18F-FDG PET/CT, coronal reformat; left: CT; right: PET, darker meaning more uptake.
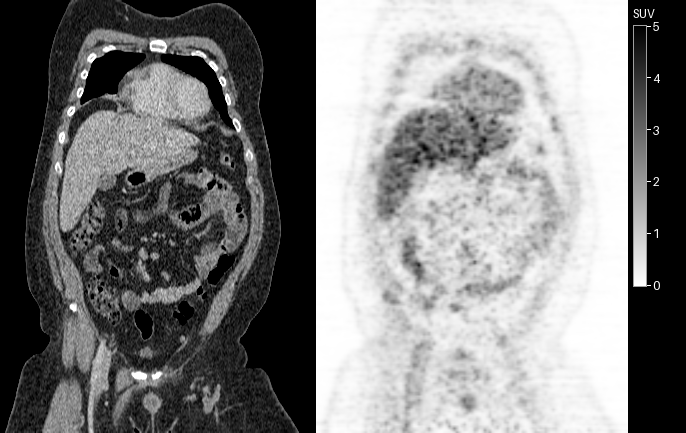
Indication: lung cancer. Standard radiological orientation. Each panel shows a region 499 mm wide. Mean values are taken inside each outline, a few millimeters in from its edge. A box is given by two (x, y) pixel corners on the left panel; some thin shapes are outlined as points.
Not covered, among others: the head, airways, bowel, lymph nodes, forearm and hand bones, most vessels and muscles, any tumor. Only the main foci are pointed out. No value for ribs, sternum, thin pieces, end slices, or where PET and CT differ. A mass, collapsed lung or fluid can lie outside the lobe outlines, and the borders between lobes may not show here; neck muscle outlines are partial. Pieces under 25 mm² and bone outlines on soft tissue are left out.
The plane lies in the front part of the trunk.
Outlined structures:
Bladder: (142, 352)-(148, 355)
Gallbladder: (97, 172)-(115, 190); mean SUV 1.2
Liver: (59, 114)-(199, 231); mean SUV 2.8
Middle lobe of the right lung: (80, 66)-(130, 102); mean SUV 0.4
Upper lobe of the left lung: outline (166, 54) (184, 56) (185, 58) (196, 56) (201, 58) (205, 65) (212, 69) (220, 86) (231, 125) (225, 123) (216, 110) (206, 84) (189, 72) (163, 61) (161, 58); mean SUV 0.4
Upper lobe of the right lung: (90, 51)-(143, 70); mean SUV 0.4
Stomach with its contents: outline (186, 148) (192, 148) (196, 152) (196, 156) (191, 162) (183, 164) (174, 170) (157, 173) (153, 179) (142, 185) (136, 185) (130, 181) (130, 174) (134, 169) (149, 167) (159, 159) (179, 154); mean SUV 1.3; in or next to it: SUV up to 4.3 here
Heart muscle: (167, 75)-(210, 121); mean SUV 1.7
Left ventricle: (177, 82)-(204, 113); mean SUV 1.9
Right ventricle: (130, 64)-(180, 119); mean SUV 1.9
Right external iliac or femoral artery: outline (103, 339) (104, 346) (97, 367) (95, 381) (91, 381) (94, 358) (96, 357) (97, 349)
Right femoral vein: (97, 351)-(111, 383); mean SUV 1.2
Portal or splenic vein: (130, 152)-(134, 155)
Right iliopsoas muscle: (74, 315)-(95, 370); mean SUV 0.8
Left pubic bone near the pubic tubercle: (152, 373)-(159, 378)
Right pubic bone near the pubic tubercle: (132, 371)-(145, 378)
Right iliac bone: (70, 304)-(75, 310)
Sternum: (150, 39)-(165, 51)
Right ribs: (103, 45)-(114, 51) and (87, 54)-(95, 63) and (80, 69)-(87, 78) and (77, 88)-(82, 96) and (68, 107)-(74, 115) and (59, 131)-(64, 141) and (55, 161)-(60, 171)
Left ribs: (192, 51)-(205, 57) and (209, 62)-(217, 70) and (219, 77)-(225, 85) and (225, 94)-(229, 104) and (232, 120)-(239, 130) and (247, 150)-(251, 158)